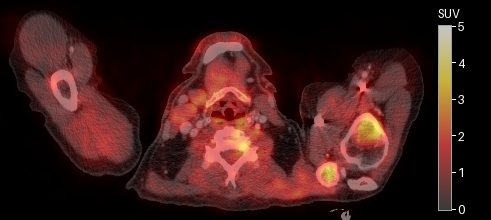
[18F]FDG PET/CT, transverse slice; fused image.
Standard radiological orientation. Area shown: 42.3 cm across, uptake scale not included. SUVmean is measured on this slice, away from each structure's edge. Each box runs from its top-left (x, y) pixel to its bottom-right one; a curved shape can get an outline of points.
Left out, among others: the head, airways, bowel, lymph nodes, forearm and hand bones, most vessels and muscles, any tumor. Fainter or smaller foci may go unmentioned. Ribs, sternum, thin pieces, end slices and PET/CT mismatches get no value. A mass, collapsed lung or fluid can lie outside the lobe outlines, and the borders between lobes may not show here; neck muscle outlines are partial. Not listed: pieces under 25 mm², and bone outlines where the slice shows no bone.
Level of the middle cervical spine.
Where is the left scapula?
At (348, 176) to (375, 190) and (338, 166) to (345, 176).
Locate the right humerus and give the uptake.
At (51, 69) to (77, 111); SUVmean 0.9.
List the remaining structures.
Left deep back muscles (part): (239, 167) to (260, 189); SUVmean 1.3
Right deep back muscles (part): (198, 170) to (220, 186); SUVmean 0.9
Left humerus: (341, 113) to (388, 170); SUVmean 1.7
Cervical vertebrae (parts of two levels): (216, 127) to (240, 135) and outline (214, 135) (224, 141) (237, 141) (244, 136) (248, 147) (257, 147) (257, 157) (245, 160) (233, 175) (235, 186) (230, 180) (227, 182) (228, 172) (218, 160) (205, 159) (205, 146) (211, 149) (216, 146)
Left clavicle: (315, 162) to (338, 186); SUVmean 3.0
There is a focus of increased uptake at the level of the middle of the neck, near the midline, next to the spine (peak SUV 3.2 in this picture), at (238, 149) to (244, 152). Focal uptake at the level of the middle of the neck, near the midline, next to the spine, at (237, 120) to (244, 129): peak SUV 2.8 in this picture. Focal uptake at the level of the middle of the neck, near the midline, next to the spine, at (232, 135) to (239, 140): peak SUV 2.8 in this picture. At the edge of a vertebra, degenerative change or muscle can take up FDG; infection, inflammation or a tumor can look the same.